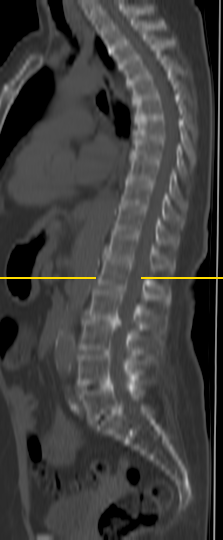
Sagittal CT along the spine; the yellow line, broken over the vertebra, marks the level of the next picture.
The line crosses the L1 vertebral body.
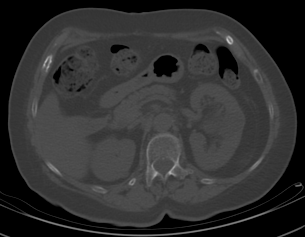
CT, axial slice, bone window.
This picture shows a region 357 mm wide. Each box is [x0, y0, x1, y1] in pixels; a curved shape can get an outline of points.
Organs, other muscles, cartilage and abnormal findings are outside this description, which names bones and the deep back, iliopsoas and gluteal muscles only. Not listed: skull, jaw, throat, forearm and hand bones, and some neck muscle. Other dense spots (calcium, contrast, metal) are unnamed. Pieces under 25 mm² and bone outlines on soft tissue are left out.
| Structure | Location |
|---|---|
| L1 vertebra | [146, 134, 189, 186] |
| left 9th rib | [254, 70, 262, 82] |
| left 10th rib | [269, 104, 273, 117] |
| left 11th rib | [250, 157, 262, 170] |
| left 12th rib | [201, 179, 214, 183] |
| right 8th rib | [42, 56, 51, 71] |
| right 9th rib | [32, 100, 36, 116] |
| right 10th rib | [46, 161, 60, 175] |
| right 11th rib | [92, 186, 106, 193] |
| right 12th rib | [129, 179, 135, 185] |
| left deep back muscles | [170, 177, 216, 202] |
| right deep back muscles | [109, 185, 160, 208] |